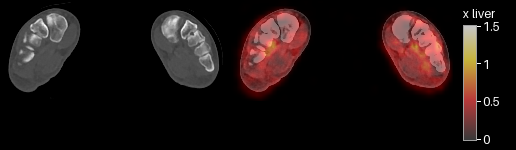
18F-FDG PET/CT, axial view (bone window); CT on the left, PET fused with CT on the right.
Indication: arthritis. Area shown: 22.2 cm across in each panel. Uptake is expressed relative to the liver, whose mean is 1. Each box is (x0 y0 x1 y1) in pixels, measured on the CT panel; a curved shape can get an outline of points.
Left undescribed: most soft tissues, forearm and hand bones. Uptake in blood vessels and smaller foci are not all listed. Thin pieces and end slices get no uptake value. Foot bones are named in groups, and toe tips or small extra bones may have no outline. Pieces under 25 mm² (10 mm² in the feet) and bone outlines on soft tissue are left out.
Ankle or foot level.
[{"structure": "left tarsal and metatarsal bones", "location": "(162 16 213 71)", "uptake": "about 0.4 x liver"}, {"structure": "right tarsal and metatarsal bones", "location": "(17 13 67 67)", "uptake": "about 0.2 x liver"}]